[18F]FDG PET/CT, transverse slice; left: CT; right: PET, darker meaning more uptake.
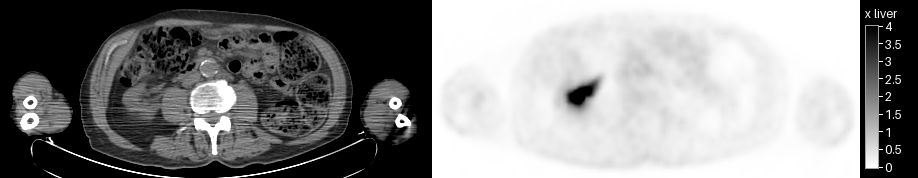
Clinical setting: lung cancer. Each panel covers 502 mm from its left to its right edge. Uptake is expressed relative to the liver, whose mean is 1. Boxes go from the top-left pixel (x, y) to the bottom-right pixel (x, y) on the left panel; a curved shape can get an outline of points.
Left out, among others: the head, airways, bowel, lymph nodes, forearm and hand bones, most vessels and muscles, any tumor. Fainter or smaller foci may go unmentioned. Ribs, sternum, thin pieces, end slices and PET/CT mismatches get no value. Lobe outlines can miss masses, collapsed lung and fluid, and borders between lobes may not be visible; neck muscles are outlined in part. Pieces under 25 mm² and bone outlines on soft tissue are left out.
Abdomen.
Right kidney: (124, 85) to (155, 117). Aorta (199, 58) to (218, 77): mean uptake 0.8 times the liver's. The inferior vena cava is at (184, 72) to (200, 84). Left deep back muscles (219, 128) to (265, 158): mean uptake 0.3 times the liver's. Right deep back muscles (160, 131) to (209, 160): mean uptake 0.4 times the liver's. Left psoas, (237, 86) to (255, 121), mean uptake 0.2 times the liver's. The right psoas is at (161, 88) to (187, 122), mean uptake 0.3 times the liver's. The vertebrae (parts of two levels) are at (190, 81) to (234, 113) and (222, 117) to (229, 130) and (195, 119) to (198, 128) and outline (221, 120) (226, 129) (219, 129) (216, 133) (216, 153) (214, 154) (209, 132) (206, 129) (201, 129) (198, 123) (203, 121) (214, 127), mean uptake 0.6 times the liver's.
Increased uptake in or close to the right kidney lies at (134, 80) to (165, 108); peak above 4 times the liver's mean, the top of the scale.